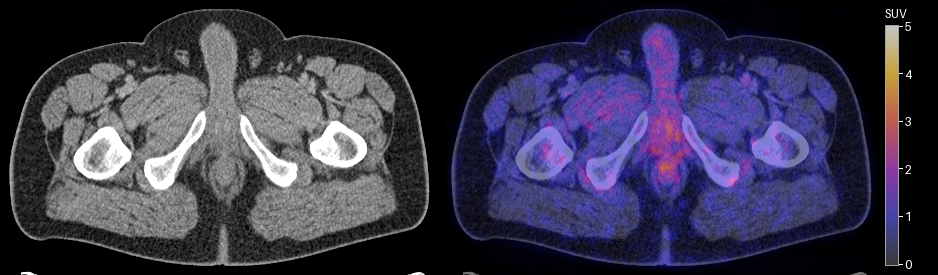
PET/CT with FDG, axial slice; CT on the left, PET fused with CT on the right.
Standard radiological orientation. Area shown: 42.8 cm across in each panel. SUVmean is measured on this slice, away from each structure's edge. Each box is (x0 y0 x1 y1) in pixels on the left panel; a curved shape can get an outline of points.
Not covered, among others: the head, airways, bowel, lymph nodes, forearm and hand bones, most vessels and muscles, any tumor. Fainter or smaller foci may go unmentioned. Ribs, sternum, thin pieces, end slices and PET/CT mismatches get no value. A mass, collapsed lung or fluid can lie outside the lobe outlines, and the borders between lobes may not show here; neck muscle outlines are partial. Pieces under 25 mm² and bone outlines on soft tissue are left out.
Pelvic level.
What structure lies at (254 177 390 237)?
Left gluteus maximus, mean SUV 0.6.
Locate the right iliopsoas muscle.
At (100 112 114 125).
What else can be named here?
Right ischiopubic ramus and ischium: outline 201,111 205,116 202,132 180,159 173,182 165,188 154,187 144,175 144,163 173,153; mean SUV 1.0
Left ischiopubic ramus and ischium: outline 240,116 248,119 267,151 297,166 291,184 276,184 269,178 241,132; mean SUV 1.2
Right femur: (74 127 130 179); mean SUV 1.1
Right gluteus maximus: (55 184 195 236); mean SUV 0.6
Left femur: (310 121 366 167); mean SUV 1.0